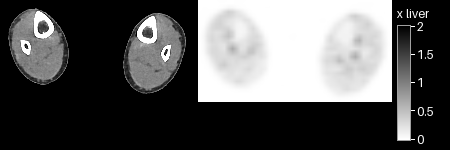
PET/CT with FDG, transverse slice; CT on the left, PET in inverted gray scale on the right.
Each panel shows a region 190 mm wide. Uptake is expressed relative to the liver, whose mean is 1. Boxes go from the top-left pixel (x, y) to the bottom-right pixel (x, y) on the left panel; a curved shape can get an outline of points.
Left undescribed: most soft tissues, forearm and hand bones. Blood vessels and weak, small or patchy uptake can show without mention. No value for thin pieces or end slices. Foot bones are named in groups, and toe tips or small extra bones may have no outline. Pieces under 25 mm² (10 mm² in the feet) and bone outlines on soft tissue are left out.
Lower legs.
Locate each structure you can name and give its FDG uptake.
| Structure | Location | Uptake |
|---|---|---|
| left fibula | (161, 43) to (171, 61) | - |
| right fibula | (20, 39) to (30, 55) | - |
| left tibia | (137, 16) to (157, 44) | mean uptake 0.1 times the liver's |
| right tibia | (34, 11) to (53, 38) | mean uptake 0.1 times the liver's |